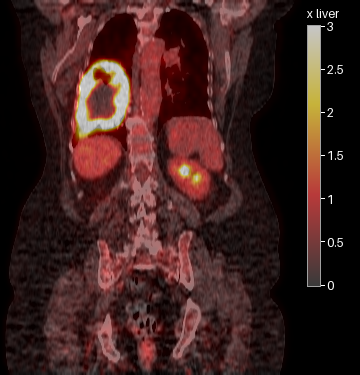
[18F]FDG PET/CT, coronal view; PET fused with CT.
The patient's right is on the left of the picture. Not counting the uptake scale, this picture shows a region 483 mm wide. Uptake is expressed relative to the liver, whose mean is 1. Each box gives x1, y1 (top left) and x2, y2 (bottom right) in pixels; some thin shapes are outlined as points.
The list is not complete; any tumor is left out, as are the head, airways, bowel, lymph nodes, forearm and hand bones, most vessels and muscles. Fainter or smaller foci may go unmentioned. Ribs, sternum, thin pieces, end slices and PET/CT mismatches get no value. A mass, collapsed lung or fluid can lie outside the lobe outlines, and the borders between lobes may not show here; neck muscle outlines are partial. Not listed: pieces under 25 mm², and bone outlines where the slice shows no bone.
The plane lies in the back part of the trunk.
| Structure | Location | Uptake |
|---|---|---|
| left kidney | x1=168 y1=159 x2=210 y2=199 | about 1.3 x liver |
| liver | x1=74 y1=137 x2=121 y2=177 | here 1.1 times the whole liver's mean |
| lower lobe of the left lung | x1=158 y1=59 x2=209 y2=130 | about 0.4 x liver |
| lower lobe of the right lung | outline 124,119 126,146 124,146 122,141 119,140 119,137 115,136 114,133 97,133 97,131 113,131 114,128 118,128 119,125 122,124 and x1=121 y1=59 x2=131 y2=83 and x1=72 y1=134 x2=76 y2=146 | - |
| upper lobe of the left lung | x1=157 y1=9 x2=207 y2=93 | about 0.3 x liver |
| upper lobe of the right lung | x1=90 y1=12 x2=136 y2=65 | about 0.3 x liver |
| spleen | x1=166 y1=116 x2=223 y2=171 | about 0.7 x liver |
| aorta | x1=141 y1=37 x2=164 y2=124 | about 0.8 x liver |
| pulmonary artery | x1=164 y1=53 x2=175 y2=61 | - |
| left paraspinal muscles | x1=156 y1=209 x2=179 y2=230 and x1=155 y1=0 x2=164 y2=2 | - |
| right paraspinal muscles | x1=106 y1=203 x2=132 y2=246 and x1=128 y1=0 x2=142 y2=8 | about 0.3 x liver |
| left gluteus maximus | x1=222 y1=284 x2=248 y2=374 | about 0.3 x liver |
| right gluteus maximus | x1=48 y1=266 x2=83 y2=374 | about 0.3 x liver |
| left gluteus medius | x1=191 y1=237 x2=235 y2=318 | about 0.2 x liver |
| right gluteus medius | x1=84 y1=244 x2=98 y2=283 | about 0.3 x liver |
| left pelvic bone | x1=173 y1=300 x2=201 y2=358 | about 0.5 x liver |
| left iliac bone | x1=178 y1=231 x2=193 y2=290 | about 0.6 x liver |
| right iliac bone | x1=97 y1=241 x2=111 y2=290 | about 0.7 x liver |
| right pelvic bone | x1=97 y1=316 x2=119 y2=361 | about 0.5 x liver |
| sacrum | outline 158,241 161,250 164,250 165,247 175,247 175,255 172,255 171,258 174,262 179,262 177,280 176,277 171,277 169,272 161,268 160,265 155,265 154,268 133,268 136,262 147,262 148,259 151,262 155,261 150,252 150,247 158,247 and x1=111 y1=247 x2=135 y2=283 | about 0.6 x liver |
| left clavicle | x1=193 y1=0 x2=200 y2=2 | - |
| left humerus | x1=221 y1=0 x2=245 y2=18 | about 0.3 x liver |
| left scapula | x1=222 y1=53 x2=229 y2=93 and x1=219 y1=9 x2=231 y2=24 and x1=205 y1=0 x2=212 y2=5 | - |
| right scapula | outline 79,16 85,16 86,19 87,16 90,16 91,21 83,25 74,49 66,56 61,68 56,72 55,80 53,80 52,75 58,62 74,46 78,36 and x1=60 y1=0 x2=69 y2=2 | - |
| vertebrae (parts of 11 levels) | x1=142 y1=3 x2=157 y2=11 and x1=128 y1=6 x2=143 y2=18 and outline 154,9 162,9 162,11 160,11 159,15 157,16 156,27 154,27 153,24 144,24 144,22 152,21 152,19 154,18 and x1=139 y1=22 x2=154 y2=40 and x1=139 y1=37 x2=146 y2=40 and x1=130 y1=125 x2=149 y2=136 and x1=128 y1=137 x2=154 y2=158 and x1=130 y1=156 x2=152 y2=171 and x1=120 y1=175 x2=158 y2=205 and x1=150 y1=194 x2=155 y2=205 and x1=128 y1=197 x2=132 y2=205 and x1=166 y1=200 x2=171 y2=208 and x1=134 y1=203 x2=146 y2=218 and x1=152 y1=212 x2=155 y2=221 and x1=148 y1=216 x2=151 y2=218 and x1=130 y1=216 x2=132 y2=221 and outline 141,219 143,227 147,228 150,234 151,231 154,231 154,236 147,236 146,233 137,233 139,225 141,224 and x1=127 y1=237 x2=156 y2=249 | about 0.8 x liver |
| right ribs | x1=135 y1=16 x2=138 y2=27 and x1=97 y1=25 x2=102 y2=33 and x1=89 y1=44 x2=91 y2=49 and x1=84 y1=59 x2=87 y2=68 and x1=79 y1=72 x2=82 y2=77 and x1=77 y1=84 x2=79 y2=93 and x1=74 y1=100 x2=77 y2=108 and x1=71 y1=119 x2=73 y2=127 and x1=69 y1=141 x2=72 y2=152 and x1=71 y1=172 x2=73 y2=180 and x1=78 y1=194 x2=81 y2=199 | - |
| left ribs | x1=166 y1=6 x2=168 y2=11 and x1=194 y1=19 x2=201 y2=27 and x1=209 y1=50 x2=212 y2=58 and x1=208 y1=62 x2=212 y2=68 and x1=207 y1=75 x2=212 y2=83 and x1=207 y1=87 x2=212 y2=96 and x1=208 y1=103 x2=212 y2=111 and x1=213 y1=119 x2=216 y2=127 and x1=221 y1=144 x2=223 y2=149 and x1=224 y1=175 x2=227 y2=180 | - |
On PET there is increased uptake at x1=179 y1=166 x2=190 y2=174 and x1=193 y1=175 x2=198 y2=180, in or next to the left kidney (brightest of these: peak above the display maximum of 3 x liver).
An area of increased uptake lies in the chest, right of the midline, next to the lower lobe of the right lung and the upper lobe of the right lung, covering x1=75 y1=59 x2=130 y2=136; peak above the display maximum of 3 x liver.